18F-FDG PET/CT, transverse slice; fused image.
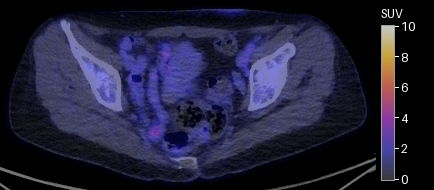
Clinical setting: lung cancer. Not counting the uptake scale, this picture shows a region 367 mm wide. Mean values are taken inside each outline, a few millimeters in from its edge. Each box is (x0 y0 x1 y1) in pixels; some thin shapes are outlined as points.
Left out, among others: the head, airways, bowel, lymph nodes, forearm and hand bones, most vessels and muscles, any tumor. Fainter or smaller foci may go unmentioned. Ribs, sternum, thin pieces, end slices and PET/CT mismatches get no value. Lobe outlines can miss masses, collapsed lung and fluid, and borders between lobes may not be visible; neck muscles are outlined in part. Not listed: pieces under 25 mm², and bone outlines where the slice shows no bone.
Pelvis.
Left external iliac or femoral artery at (245 44 254 52). Right external iliac artery: (120 50 126 56). Left external iliac vein at (236 51 248 67). The right external iliac vein is at (123 56 134 69). The left gluteus maximus is at outline 323,92 326,92 323,108 313,120 235,155 216,156 218,147 239,131 303,98, SUVmean about 0.6. Right gluteus maximus outline 43,96 63,100 125,128 153,148 163,160 155,163 116,152 63,129 50,116: SUVmean about 0.7. Left gluteus medius (296 34 330 97): SUVmean about 0.7. Right gluteus medius, (36 38 73 99), SUVmean about 0.8. Left gluteus minimus, (284 41 306 94), SUVmean about 0.8. Right gluteus minimus, outline 56,32 65,41 92,97 75,87 61,68 54,41, SUVmean about 0.7. Left iliopsoas (249 28 291 60): SUVmean about 0.9. Right iliopsoas outline 78,32 117,52 121,65 115,69 88,51 78,41: SUVmean about 0.7. Left ilium and acetabulum, (249 43 294 110), SUVmean about 1.6. The right ilium is at outline 63,20 69,24 74,39 82,48 117,72 119,110 98,101 61,27, SUVmean about 1.6. Coccyx or lowest sacrum: (174 157 196 168).